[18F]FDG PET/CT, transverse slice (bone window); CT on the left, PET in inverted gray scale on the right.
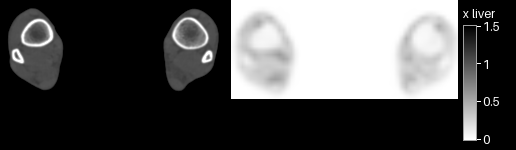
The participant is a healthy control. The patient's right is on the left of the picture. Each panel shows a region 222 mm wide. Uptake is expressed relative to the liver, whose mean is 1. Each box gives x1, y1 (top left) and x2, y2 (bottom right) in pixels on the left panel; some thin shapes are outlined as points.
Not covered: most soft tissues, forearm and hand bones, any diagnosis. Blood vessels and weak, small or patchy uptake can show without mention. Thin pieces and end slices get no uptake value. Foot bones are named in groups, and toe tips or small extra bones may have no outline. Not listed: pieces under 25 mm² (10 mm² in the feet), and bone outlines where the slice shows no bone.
Lower legs.
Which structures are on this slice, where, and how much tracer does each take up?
Left fibula at x1=201 y1=49 x2=212 y2=63. The right fibula is at x1=11 y1=48 x2=24 y2=63. Left tibia, x1=171 y1=16 x2=208 y2=50, about 0.1 x liver. The right tibia is at x1=20 y1=18 x2=53 y2=47, about 0.1 x liver.